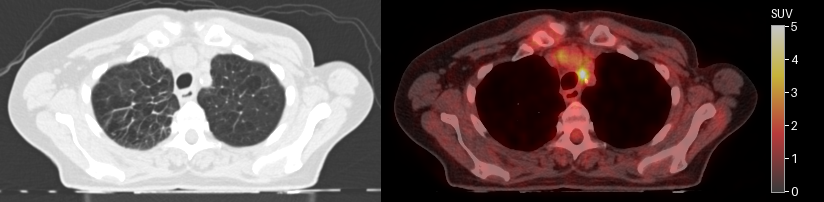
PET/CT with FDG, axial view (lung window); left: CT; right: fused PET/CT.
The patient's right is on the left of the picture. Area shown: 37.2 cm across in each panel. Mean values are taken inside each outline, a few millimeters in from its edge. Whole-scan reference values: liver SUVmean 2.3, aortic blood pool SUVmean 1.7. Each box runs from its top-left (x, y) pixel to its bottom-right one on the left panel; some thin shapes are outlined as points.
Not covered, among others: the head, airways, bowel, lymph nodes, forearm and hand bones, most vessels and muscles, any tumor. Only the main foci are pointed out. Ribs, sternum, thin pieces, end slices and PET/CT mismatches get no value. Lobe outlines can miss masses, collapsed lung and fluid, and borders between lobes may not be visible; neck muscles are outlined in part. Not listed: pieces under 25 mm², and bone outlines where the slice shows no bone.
Chest.
The left upper lobe is at (197, 54) to (284, 146), SUVmean 0.3, well below the liver. Right upper lobe (91, 56) to (178, 150): SUVmean 0.3, well below the liver. Left deep back muscles (194, 150) to (223, 169): SUVmean 0.9. The right deep back muscles are at (157, 148) to (186, 169), SUVmean 0.9. Left clavicle (205, 25) to (232, 45): SUVmean 1.0. The right clavicle is at (147, 29) to (168, 46). Left scapula, outline (320, 103) (327, 104) (330, 113) (315, 124) (312, 136) (300, 154) (300, 166) (287, 172) (284, 162) (277, 160) (255, 170) (258, 159) (297, 139) (309, 113), SUVmean 0.8. The right scapula is at outline (57, 113) (68, 114) (72, 118) (77, 141) (90, 156) (117, 168) (123, 173) (123, 178) (90, 174) (86, 157) (74, 142) (69, 127) (56, 119), SUVmean 0.9. The sternum is at (163, 22) to (180, 34). Vertebrae (parts of two levels): (177, 102) to (203, 118) and outline (201, 120) (204, 138) (215, 142) (218, 147) (202, 147) (190, 158) (181, 147) (164, 149) (165, 143) (179, 133) (179, 122). Right ribs at (127, 44) to (148, 61) and (93, 65) to (106, 78) and (84, 87) to (90, 102) and (87, 116) to (101, 136) and (172, 123) to (176, 133). Left ribs: (233, 47) to (252, 59) and (270, 65) to (283, 79) and (287, 87) to (293, 104) and (267, 125) to (284, 144).
A focus of increased uptake lies in the chest, near the midline, at (193, 66) to (203, 81); peak above SUV 5, the top of the scale.